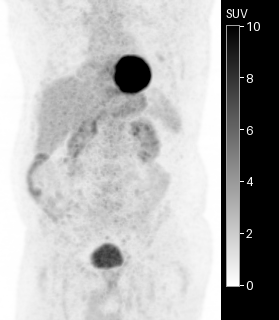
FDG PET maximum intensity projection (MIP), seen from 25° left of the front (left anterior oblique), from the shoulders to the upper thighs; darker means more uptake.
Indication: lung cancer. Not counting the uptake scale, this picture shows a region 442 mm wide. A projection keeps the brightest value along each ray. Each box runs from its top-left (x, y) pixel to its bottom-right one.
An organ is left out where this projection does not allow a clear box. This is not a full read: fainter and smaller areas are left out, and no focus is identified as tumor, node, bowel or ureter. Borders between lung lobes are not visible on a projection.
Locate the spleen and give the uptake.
At (135, 89) to (182, 138); projected value about SUV 2.0.
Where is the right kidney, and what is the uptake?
At (62, 116) to (100, 162); peak SUV 5.8 in this picture.
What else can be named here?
Urinary bladder: (88, 242) to (125, 270); peak SUV 8.2 in this picture
Heart: (75, 53) to (153, 102); peak above SUV 10, the top of the scale
Liver: (30, 76) to (132, 161); projected value about SUV 2.8
Left kidney: (125, 118) to (164, 165); peak SUV 5.9 in this picture
Further increased uptake at (30, 188) to (40, 195) and (35, 152) to (45, 159) (highest among them: peak SUV 5.0 in this picture) lies outside the named organs, though on this projection it may overlap them.